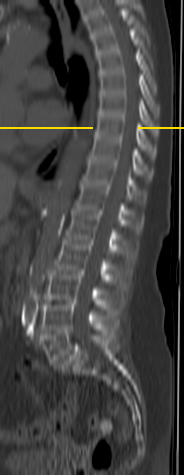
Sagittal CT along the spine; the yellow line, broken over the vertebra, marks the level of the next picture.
The slice is at T9.
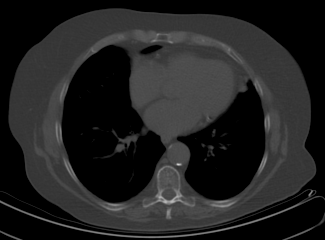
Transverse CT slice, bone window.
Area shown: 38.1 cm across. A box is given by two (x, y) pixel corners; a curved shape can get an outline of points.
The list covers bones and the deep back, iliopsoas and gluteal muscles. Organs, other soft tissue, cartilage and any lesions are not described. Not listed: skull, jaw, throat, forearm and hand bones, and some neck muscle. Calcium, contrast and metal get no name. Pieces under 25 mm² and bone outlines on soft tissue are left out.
The part of T8 is at (166, 208)-(170, 218). T9 vertebra at (143, 166)-(194, 206). Left 5th rib: (228, 49)-(241, 63). The left 6th rib is at (254, 80)-(262, 95). Left 7th rib at (264, 115)-(269, 131). Left 8th rib at (258, 154)-(267, 175). The left 9th rib is at (205, 199)-(236, 206). The right 6th rib is at (60, 83)-(66, 102). The right 7th rib is at (56, 122)-(61, 144). Right 8th rib: (64, 159)-(78, 183). Right 9th rib: (101, 202)-(127, 210). Sternum: (150, 33)-(173, 42). The left deep back muscles are at (173, 204)-(206, 217). Right deep back muscles: (129, 204)-(164, 217).